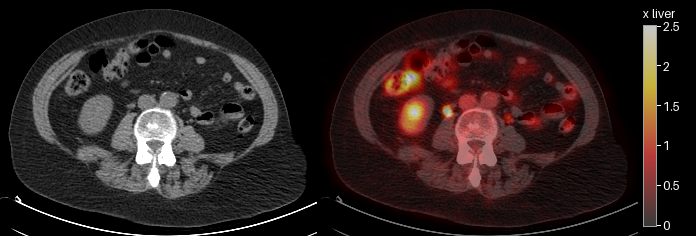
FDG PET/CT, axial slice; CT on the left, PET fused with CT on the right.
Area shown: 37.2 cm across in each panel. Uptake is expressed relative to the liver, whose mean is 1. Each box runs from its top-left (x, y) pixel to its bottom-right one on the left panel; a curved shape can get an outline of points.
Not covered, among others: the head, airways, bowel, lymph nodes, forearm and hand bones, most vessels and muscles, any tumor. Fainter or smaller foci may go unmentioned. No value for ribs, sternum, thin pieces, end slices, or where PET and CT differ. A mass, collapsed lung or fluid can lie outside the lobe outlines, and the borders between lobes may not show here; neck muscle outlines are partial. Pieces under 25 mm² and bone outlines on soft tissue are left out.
Abdomen.
The right kidney is at (78, 95) to (113, 135), mean uptake 1.4 times the liver's. The aorta is at (159, 92) to (177, 107), mean uptake 0.7 times the liver's. Inferior vena cava at (137, 95) to (155, 108). Left deep back muscles (162, 161) to (209, 197): mean uptake 0.2 times the liver's. Right deep back muscles (97, 161) to (146, 191): mean uptake 0.3 times the liver's. The left psoas is at (179, 124) to (202, 151), mean uptake 0.2 times the liver's. Right psoas, (112, 114) to (132, 149), mean uptake 0.3 times the liver's. Vertebrae (parts of two levels), (135, 109) to (175, 164) and (141, 153) to (151, 163) and (158, 153) to (169, 164) and (148, 169) to (159, 185), mean uptake 0.6 times the liver's.
On PET there is increased uptake at (88, 107) to (97, 117), in or next to the right kidney (peak above 2.5 times the liver's mean, the top of the scale).
There is also increased uptake at (82, 72) to (95, 85) (peak above 2.5 times the liver's mean, the top of the scale), outside the named organs. Uptake is also increased at (123, 107) to (129, 115) (peak above 2.5 times the liver's mean, the top of the scale).